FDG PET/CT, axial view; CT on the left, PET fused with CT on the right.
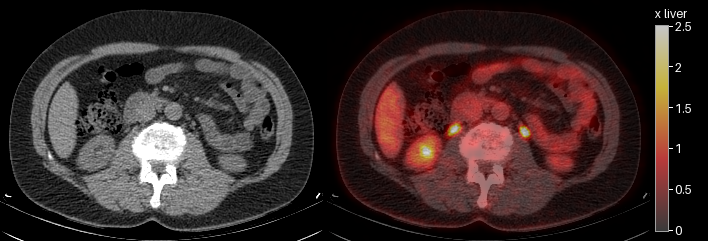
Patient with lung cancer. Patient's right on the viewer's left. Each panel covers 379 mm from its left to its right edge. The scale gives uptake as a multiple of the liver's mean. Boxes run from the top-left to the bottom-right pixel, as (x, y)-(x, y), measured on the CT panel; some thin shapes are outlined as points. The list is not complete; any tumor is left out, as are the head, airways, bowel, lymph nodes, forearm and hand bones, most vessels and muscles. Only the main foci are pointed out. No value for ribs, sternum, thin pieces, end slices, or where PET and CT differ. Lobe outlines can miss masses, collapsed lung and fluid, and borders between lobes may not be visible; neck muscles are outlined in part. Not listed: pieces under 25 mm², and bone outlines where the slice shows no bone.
Abdomen.
| Structure | Location | Uptake |
|---|---|---|
| left kidney | (219, 154)-(245, 171) | - |
| right kidney | (77, 135)-(114, 170) | mean uptake 1.3 times the liver's |
| liver | (48, 81)-(78, 157) | here 1.0 times the whole liver's mean |
| aorta | (164, 102)-(182, 119) | mean uptake 0.6 times the liver's |
| inferior vena cava | (136, 105)-(155, 121) | - |
| left deep back muscles | (163, 178)-(222, 214) | mean uptake 0.2 times the liver's |
| right deep back muscles | (91, 177)-(149, 210) | mean uptake 0.2 times the liver's |
| left psoas | (185, 136)-(206, 170) | mean uptake 0.3 times the liver's |
| right psoas | (114, 135)-(132, 167) | mean uptake 0.3 times the liver's |
| vertebrae (parts of two levels) | (133, 124)-(184, 159) and (139, 163)-(150, 182) and (167, 166)-(176, 183) and outline (149, 173) (154, 174) (157, 181) (166, 174) (171, 180) (171, 182) (162, 185) (158, 195) (159, 204) (155, 207) (150, 202) (155, 193) (154, 186) (145, 180) | mean uptake 0.7 times the liver's |
On PET there is increased uptake at (95, 146)-(103, 155), in or next to the right kidney (peak above 2.5 times the liver's mean, the top of the scale).
Further areas of uptake in the abdomen or pelvis: (123, 125)-(131, 133) and (195, 129)-(201, 135); highest among them: peak above 2.5 times the liver's mean, the top of the scale.